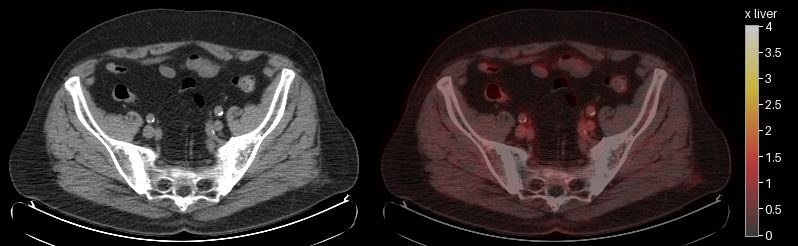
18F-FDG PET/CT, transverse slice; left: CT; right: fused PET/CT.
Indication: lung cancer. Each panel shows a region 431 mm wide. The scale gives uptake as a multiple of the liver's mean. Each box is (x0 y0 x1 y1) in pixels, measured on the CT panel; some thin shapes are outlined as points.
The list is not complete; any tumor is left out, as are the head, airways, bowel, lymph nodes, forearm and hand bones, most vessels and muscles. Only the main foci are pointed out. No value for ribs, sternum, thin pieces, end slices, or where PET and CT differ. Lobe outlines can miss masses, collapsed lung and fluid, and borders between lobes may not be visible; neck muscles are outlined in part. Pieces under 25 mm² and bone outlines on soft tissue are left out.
Pelvic level.
Anatomy and uptake:
Left iliac artery: (214 106 222 115)
Right iliac artery: (146 114 154 122)
Left iliac vein: (213 120 222 131)
Right iliac vein: (143 125 153 137)
Left deep back muscles: (194 202 207 212)
Right deep back muscles: (156 200 175 210)
Left gluteus maximus: outline 306,154 312,154 315,158 316,173 312,178 233,212 222,212 223,203 234,193 259,176; mean uptake 0.3 times the liver's
Right gluteus maximus: (54 162 149 214); mean uptake 0.3 times the liver's
Left gluteus medius: outline 304,87 312,96 315,118 310,143 293,157 256,168 270,146 295,119 299,95; mean uptake 0.3 times the liver's
Right gluteus medius: outline 54,104 62,110 71,129 113,165 114,174 102,173 76,159 54,154 45,128 48,111; mean uptake 0.3 times the liver's
Left gluteus minimus: outline 294,83 297,86 297,99 292,118 272,141 264,145 264,139 284,112 288,92; mean uptake 0.3 times the liver's
Right gluteus minimus: outline 64,95 68,96 76,116 102,146 103,152 73,128 67,116
Left iliopsoas: (226 79 278 135); mean uptake 0.3 times the liver's
Right iliopsoas: (87 100 141 141); mean uptake 0.3 times the liver's
Left ilium: outline 284,69 291,70 294,75 288,87 283,112 275,126 262,139 243,174 223,194 233,140 253,131 266,117; mean uptake 0.3 times the liver's
Right ilium: outline 72,77 78,78 86,107 96,124 115,140 133,146 132,151 137,157 143,177 140,191 135,191 129,185 108,149 78,117 72,96 65,86; mean uptake 0.3 times the liver's
Sacrum: (133 142 232 210); mean uptake 0.2 times the liver's